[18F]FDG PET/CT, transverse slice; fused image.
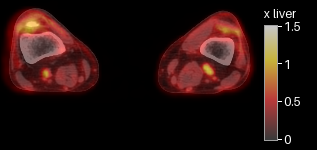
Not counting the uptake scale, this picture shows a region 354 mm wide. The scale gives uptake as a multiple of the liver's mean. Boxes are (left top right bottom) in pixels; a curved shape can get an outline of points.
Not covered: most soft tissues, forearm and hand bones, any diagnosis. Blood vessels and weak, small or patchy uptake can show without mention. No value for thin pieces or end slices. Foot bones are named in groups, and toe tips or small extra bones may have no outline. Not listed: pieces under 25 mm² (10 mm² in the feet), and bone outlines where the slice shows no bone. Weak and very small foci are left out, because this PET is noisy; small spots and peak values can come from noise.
Thighs.
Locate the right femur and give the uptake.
At (20 31 64 63); about 0.2 x liver.
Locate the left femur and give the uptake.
At (200 37 233 65); about 0.2 x liver.
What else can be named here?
Right kneecap: (24 17 38 26)